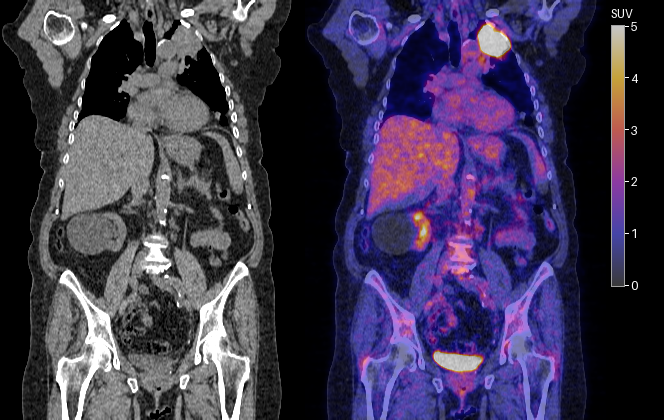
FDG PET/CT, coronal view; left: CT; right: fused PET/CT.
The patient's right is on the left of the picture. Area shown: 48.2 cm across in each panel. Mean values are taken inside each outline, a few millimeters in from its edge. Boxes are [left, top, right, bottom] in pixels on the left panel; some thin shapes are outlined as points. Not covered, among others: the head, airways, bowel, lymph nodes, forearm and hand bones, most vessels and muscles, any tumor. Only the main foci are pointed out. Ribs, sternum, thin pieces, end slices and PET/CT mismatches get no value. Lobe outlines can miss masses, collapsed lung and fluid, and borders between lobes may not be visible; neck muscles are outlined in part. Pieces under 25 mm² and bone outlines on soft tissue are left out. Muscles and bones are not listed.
The plane lies in the middle of the trunk.
Left adrenal gland at [178, 171, 189, 192]. Urinary bladder [128, 354, 174, 368]: peak over SUV 5, where the scale ends. Right kidney [96, 212, 125, 250]: SUVmean about 1.8, below the liver. The liver is at [61, 116, 153, 218], SUVmean about 2.4. The right lower lobe is at [78, 109, 125, 121]. Right middle lobe [81, 86, 128, 113]: SUVmean about 0.7, well below the liver. The left upper lobe is at [178, 49, 227, 125] and [164, 21, 179, 38], SUVmean about 0.6, well below the liver. Right upper lobe, [84, 21, 142, 93], SUVmean about 0.5, well below the liver. Pancreas, [194, 174, 210, 198], SUVmean about 1.0, below the liver. Spleen outline 208,131 218,133 224,137 233,152 240,169 242,184 241,192 238,194 229,183 220,144 214,138 209,138 203,134: SUVmean about 1.5, below the liver. Stomach, [164, 137, 200, 164], SUVmean about 2.1, similar to the liver. The myocardium is at outline 182,92 193,94 201,99 207,107 205,125 189,132 173,130 166,125 167,120 176,126 193,126 201,119 202,114 198,105 189,98 180,98 178,96, SUVmean about 1.8, below the liver. Left atrium, [140, 86, 177, 117], SUVmean about 2.0, below the liver. Right atrium [128, 103, 155, 125]: SUVmean about 1.7, below the liver. Left ventricle, [167, 97, 201, 126], SUVmean about 2.0, below the liver. Aorta, [155, 174, 170, 216] and [157, 41, 175, 57], SUVmean about 2.1, similar to the liver. Left iliac artery [165, 276, 182, 290]: SUVmean about 1.5, below the liver. Right iliac artery at [128, 277, 134, 301]. The left iliac vein is at [155, 276, 175, 291] and [180, 296, 189, 310]. The right common iliac vein is at [131, 262, 141, 290], SUVmean about 1.9, below the liver. Right iliac vein: [119, 298, 128, 314]. Inferior vena cava, [129, 159, 149, 200] and [132, 122, 149, 136], SUVmean about 2.1, similar to the liver. Portal and splenic vein at [190, 172, 198, 183]. Pulmonary artery [133, 73, 158, 87] and [159, 62, 175, 76]: SUVmean about 1.6, below the liver.
Increased uptake in or close to the right kidney lies at [109, 214, 114, 220] and [115, 225, 120, 237]; highest among them: peak over SUV 5, where the scale ends.
A focus of increased uptake lies in the chest, left of the midline, next to the left upper lobe and the aorta, at [172, 24, 205, 57]; peak over SUV 5, where the scale ends. There is a focus of increased uptake in the chest, left of the midline (peak SUV 3.5 in this picture), at [175, 56, 177, 61].